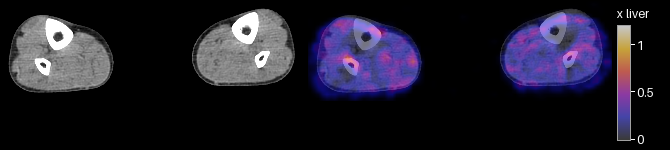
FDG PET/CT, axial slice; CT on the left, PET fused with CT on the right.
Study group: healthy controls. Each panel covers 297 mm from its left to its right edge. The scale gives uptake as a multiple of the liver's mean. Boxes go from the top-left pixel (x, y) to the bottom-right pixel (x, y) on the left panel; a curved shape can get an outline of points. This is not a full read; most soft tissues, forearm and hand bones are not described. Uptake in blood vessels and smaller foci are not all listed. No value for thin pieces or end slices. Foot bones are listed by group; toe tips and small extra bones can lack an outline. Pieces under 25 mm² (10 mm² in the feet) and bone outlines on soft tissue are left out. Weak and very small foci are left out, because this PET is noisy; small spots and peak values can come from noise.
The slice passes through the lower legs.
Left fibula: (255, 50) to (269, 67). Right fibula at (35, 58) to (50, 75). Left tibia, (232, 12) to (258, 44), about 0.2 x liver. The right tibia is at (45, 18) to (72, 50), about 0.2 x liver.